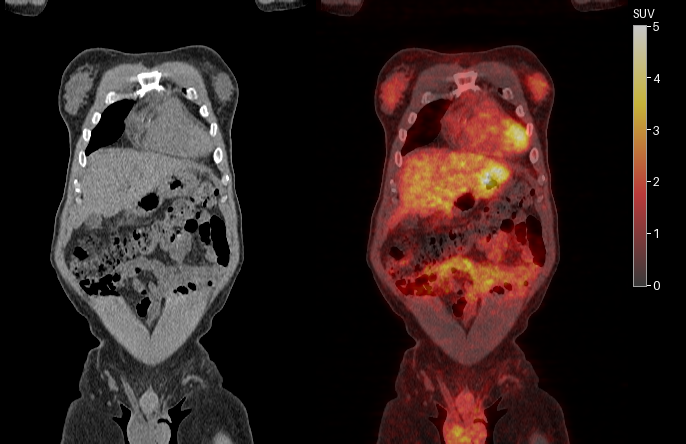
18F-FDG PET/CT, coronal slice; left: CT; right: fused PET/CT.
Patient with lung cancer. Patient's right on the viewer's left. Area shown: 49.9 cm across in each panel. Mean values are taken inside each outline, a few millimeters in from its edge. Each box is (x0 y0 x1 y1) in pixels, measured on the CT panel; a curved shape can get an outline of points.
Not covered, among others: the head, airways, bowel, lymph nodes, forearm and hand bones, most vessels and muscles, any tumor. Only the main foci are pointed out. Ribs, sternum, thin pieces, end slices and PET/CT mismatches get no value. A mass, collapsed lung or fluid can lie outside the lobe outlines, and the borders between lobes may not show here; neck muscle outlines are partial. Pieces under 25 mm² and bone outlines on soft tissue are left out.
The plane lies in the front part of the trunk.
| Structure | Location | Uptake |
|---|---|---|
| gallbladder | (84 212 100 226) | SUVmean 1.0, below the liver |
| liver | (71 148 187 228) | SUVmean 2.5 |
| right middle lobe | (86 103 131 153) | SUVmean 0.5, well below the liver |
| right upper lobe | (120 101 131 102) | - |
| stomach | (126 167 198 216) | SUVmean 2.4; in or next to it: peak above SUV 5, the top of the scale |
| myocardium | (199 133 212 149) | peak SUV 4.7 in this picture |
| right ventricle | (145 99 203 156) | SUVmean 2.0, below the liver |
| sternum | (138 71 159 96) | - |
| right ribs | (106 94 111 102) and (93 112 99 123) and (83 129 90 140) and (80 152 84 166) | - |
| left ribs | (186 88 195 96) and (200 107 207 115) and (211 124 215 136) and (214 148 221 162) | - |